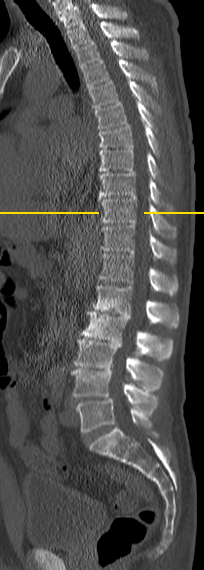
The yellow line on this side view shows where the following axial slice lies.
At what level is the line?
Level: T10.
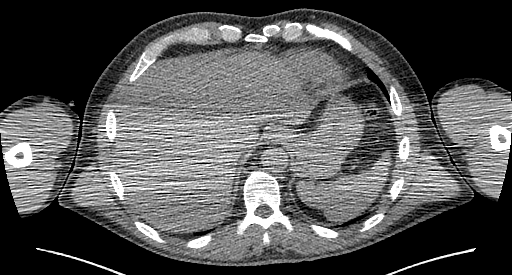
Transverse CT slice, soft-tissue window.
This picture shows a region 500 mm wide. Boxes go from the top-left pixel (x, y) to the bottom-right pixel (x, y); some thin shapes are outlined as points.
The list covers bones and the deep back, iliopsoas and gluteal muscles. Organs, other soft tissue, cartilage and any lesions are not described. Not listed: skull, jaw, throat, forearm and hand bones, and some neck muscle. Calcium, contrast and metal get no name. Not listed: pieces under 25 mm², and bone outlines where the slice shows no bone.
Labeled structures:
Part of T9: (264, 235) to (268, 241)
T10 vertebra: (238, 172) to (291, 232)
Left 5th rib: (337, 36) to (350, 48)
Left 6th rib: (391, 87) to (400, 114)
Left 7th rib: (400, 138) to (408, 158)
Left 8th rib: (392, 179) to (402, 198)
Left 9th rib: (361, 215) to (382, 231)
Left 10th rib: (314, 227) to (336, 237)
Right 6th rib: (131, 54) to (153, 80)
Right 7th rib: (106, 110) to (114, 138)
Right 8th rib: (111, 172) to (122, 197)
Right 9th rib: (135, 222) to (162, 241)
Right 10th rib: (188, 236) to (210, 248)
Sternum: (245, 33) to (267, 41)
Left humerus: (489, 125) to (510, 150)
Right humerus: (5, 142) to (32, 167)
Left deep back muscles: (271, 226) to (320, 251)
Right deep back muscles: (214, 226) to (262, 252)